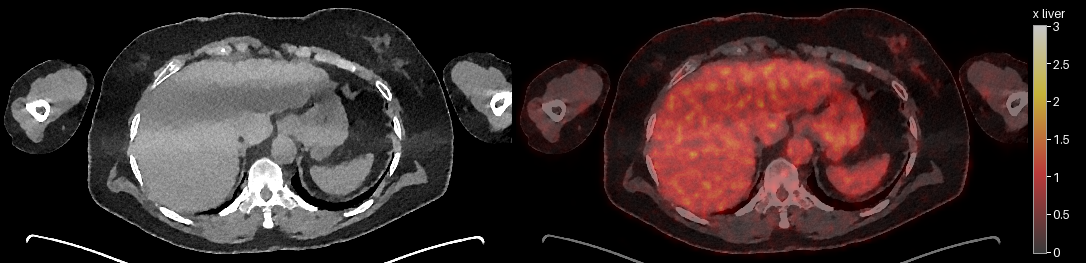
PET/CT with FDG, transverse slice; CT on the left, PET fused with CT on the right.
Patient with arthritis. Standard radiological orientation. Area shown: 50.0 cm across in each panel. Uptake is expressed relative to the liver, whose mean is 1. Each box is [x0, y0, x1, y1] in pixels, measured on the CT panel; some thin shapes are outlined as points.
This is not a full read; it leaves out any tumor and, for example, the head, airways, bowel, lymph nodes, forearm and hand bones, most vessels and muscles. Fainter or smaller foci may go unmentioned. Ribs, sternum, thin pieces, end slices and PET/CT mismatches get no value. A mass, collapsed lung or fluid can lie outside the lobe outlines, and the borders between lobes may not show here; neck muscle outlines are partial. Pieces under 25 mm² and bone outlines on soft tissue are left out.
Lower chest and upper abdomen.
| Structure | Location | Uptake |
|---|---|---|
| liver | [135, 58, 321, 212] | here 1.0 times the whole liver's mean |
| left lower lobe | outline 295,175 310,198 328,204 344,204 369,192 376,185 377,189 360,203 344,209 327,209 308,203 299,195 292,183 | - |
| spleen | [310, 153, 375, 195] | mean uptake 0.9 times the liver's |
| stomach | [284, 78, 349, 160] | mean uptake 1.0 times the liver's |
| aorta | [272, 135, 297, 163] | mean uptake 0.9 times the liver's |
| inferior vena cava | [241, 127, 249, 138] | - |
| left deep back muscles | [272, 208, 331, 233] | mean uptake 0.2 times the liver's |
| right deep back muscles | [204, 210, 262, 239] | mean uptake 0.2 times the liver's |
| left humerus | [491, 90, 511, 115] | mean uptake 0.1 times the liver's |
| right humerus | [26, 99, 49, 121] | mean uptake 0.2 times the liver's |
| vertebrae (parts of two levels) | [240, 159, 294, 212] and [263, 208, 273, 227] | mean uptake 0.5 times the liver's |
| right ribs | [152, 62, 177, 89] and [131, 116, 139, 139] and [131, 156, 142, 186] and [217, 188, 246, 215] and [161, 208, 193, 224] | - |
| left ribs | [377, 82, 391, 101] and [394, 117, 400, 139] and [389, 153, 399, 176] and [285, 186, 318, 210] and [343, 200, 371, 216] | - |